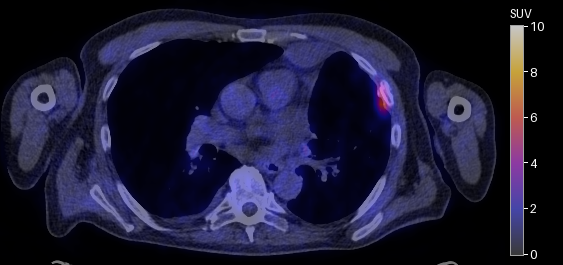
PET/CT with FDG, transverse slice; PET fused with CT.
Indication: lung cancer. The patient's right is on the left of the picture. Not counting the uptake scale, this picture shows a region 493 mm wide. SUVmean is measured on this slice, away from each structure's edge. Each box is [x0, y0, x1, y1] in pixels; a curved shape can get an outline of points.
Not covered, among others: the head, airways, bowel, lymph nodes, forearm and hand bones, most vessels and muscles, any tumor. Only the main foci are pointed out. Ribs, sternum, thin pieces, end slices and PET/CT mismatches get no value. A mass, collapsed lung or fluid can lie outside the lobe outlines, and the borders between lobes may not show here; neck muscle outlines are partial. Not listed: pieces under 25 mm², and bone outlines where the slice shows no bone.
The slice passes through the chest.
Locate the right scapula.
Outline 94,185 99,187 106,200 121,218 132,226 130,230 127,230 115,216 92,197 90,190.
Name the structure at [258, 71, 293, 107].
Main pulmonary artery, SUVmean about 1.7.
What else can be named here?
Left lower lobe: [288, 123, 390, 222]; SUVmean about 0.5
Right middle lobe: [134, 109, 188, 141]
Left ribs: [352, 54, 376, 74] and [380, 83, 393, 105] and [392, 125, 399, 147] and outline 380,178 384,178 384,184 376,199 364,213 351,222 357,214 358,208 368,198 and [267, 194, 283, 212]
Right upper lobe: [107, 40, 282, 134]; SUVmean about 0.3
Right lower lobe: [111, 128, 239, 219]; SUVmean about 0.5
Left upper lobe: [309, 52, 388, 151]; SUVmean about 0.4
Right humerus: [31, 84, 55, 110]; SUVmean about 0.6
Right ribs: [131, 43, 157, 57] and [103, 78, 116, 99] and [101, 126, 110, 151] and outline 118,185 126,189 158,226 170,230 158,230 143,221 126,204 and [205, 199, 228, 221]
Aorta: [220, 82, 254, 117] and [274, 171, 302, 199]; SUVmean about 1.6
Pulmonary artery: [192, 126, 236, 144]; SUVmean about 1.5
Vertebrae (parts of two levels): [211, 166, 287, 230] and [246, 226, 253, 239]; SUVmean about 1.4
Left deep back muscles: [255, 226, 297, 244]; SUVmean about 0.8
Right deep back muscles: [201, 225, 245, 242]; SUVmean about 1.0
Left humerus: [447, 96, 470, 121]; SUVmean about 0.4
Sternum: [237, 29, 267, 41]
Left scapula: [352, 213, 381, 239]
A focus of increased uptake lies in the chest, left of the midline, next to the left upper lobe and a left rib, at [376, 83, 390, 114]; peak SUV 6.1 in this picture.